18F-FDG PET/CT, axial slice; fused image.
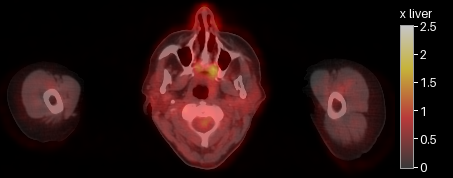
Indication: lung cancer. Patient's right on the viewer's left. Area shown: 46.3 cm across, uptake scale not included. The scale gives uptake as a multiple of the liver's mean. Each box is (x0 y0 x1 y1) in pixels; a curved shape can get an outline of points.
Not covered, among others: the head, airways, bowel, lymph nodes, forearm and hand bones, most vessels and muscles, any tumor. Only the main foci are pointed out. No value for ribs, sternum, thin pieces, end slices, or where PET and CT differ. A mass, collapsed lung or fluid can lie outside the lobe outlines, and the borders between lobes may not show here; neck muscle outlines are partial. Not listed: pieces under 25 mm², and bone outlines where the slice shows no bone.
Level of the upper cervical spine.
[{"structure": "left humerus", "location": "(328 92 345 118)", "uptake": "mean uptake 0.4 times the liver's"}, {"structure": "right humerus", "location": "(44 89 62 113)", "uptake": "mean uptake 0.3 times the liver's"}, {"structure": "cervical vertebrae (parts of two levels)", "location": "(182 104 195 119) and (194 104 210 116) and (210 105 222 120) and (199 126 216 146)"}]